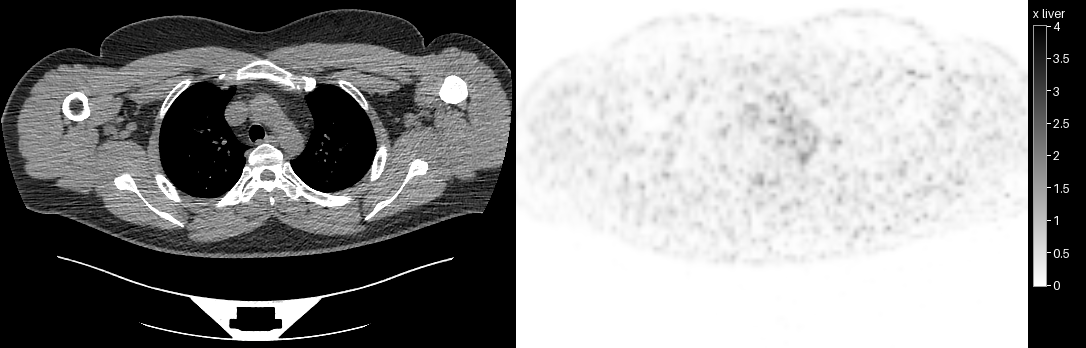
18F-FDG PET/CT, axial slice; CT on the left, PET in inverted gray scale on the right.
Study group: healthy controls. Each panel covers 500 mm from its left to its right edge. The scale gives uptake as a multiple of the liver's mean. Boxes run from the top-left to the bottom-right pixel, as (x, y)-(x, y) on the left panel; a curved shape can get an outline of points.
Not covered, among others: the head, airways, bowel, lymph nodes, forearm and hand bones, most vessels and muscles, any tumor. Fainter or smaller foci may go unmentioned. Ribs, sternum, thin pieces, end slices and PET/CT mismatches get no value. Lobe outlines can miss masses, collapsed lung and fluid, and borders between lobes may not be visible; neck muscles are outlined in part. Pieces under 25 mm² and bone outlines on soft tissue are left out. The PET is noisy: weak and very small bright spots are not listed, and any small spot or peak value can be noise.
Thoracic level.
On this slice:
- Left upper lobe: (292, 87)-(374, 191); mean uptake 0.3 times the liver's
- Right upper lobe: (159, 86)-(249, 197); mean uptake 0.3 times the liver's
- Aorta: (253, 96)-(303, 152); mean uptake 0.8 times the liver's
- Left deep back muscles: (274, 191)-(303, 216); mean uptake 0.4 times the liver's
- Right deep back muscles: (238, 191)-(267, 218); mean uptake 0.3 times the liver's
- Left humerus: (439, 75)-(467, 103); mean uptake 0.2 times the liver's
- Right humerus: (62, 92)-(89, 120); mean uptake 0.2 times the liver's
- Left scapula: outline (416, 159) (426, 163) (426, 171) (409, 179) (389, 203) (367, 218) (377, 204) (393, 196) (400, 188) (412, 162); mean uptake 0.2 times the liver's
- Right scapula: outline (123, 174) (131, 177) (141, 196) (148, 203) (182, 225) (156, 213) (136, 193) (119, 189) (115, 179); mean uptake 0.4 times the liver's
- Sternum: (236, 60)-(293, 86)
- Vertebrae (parts of two levels): (249, 143)-(282, 162) and outline (278, 163) (280, 175) (296, 187) (299, 195) (292, 198) (280, 187) (270, 190) (258, 187) (247, 201) (243, 201) (241, 194) (254, 178) (252, 170); mean uptake 0.5 times the liver's
- Right ribs: (161, 80)-(190, 115) and outline (247, 166) (251, 170) (251, 175) (243, 185) (238, 201) (234, 204) (216, 206) (238, 182) and (155, 174)-(177, 199)
- Left ribs: (304, 77)-(314, 89) and (338, 80)-(365, 107) and (372, 147)-(385, 179) and outline (285, 163) (313, 190) (350, 199) (339, 206) (323, 206) (307, 198) (284, 174)